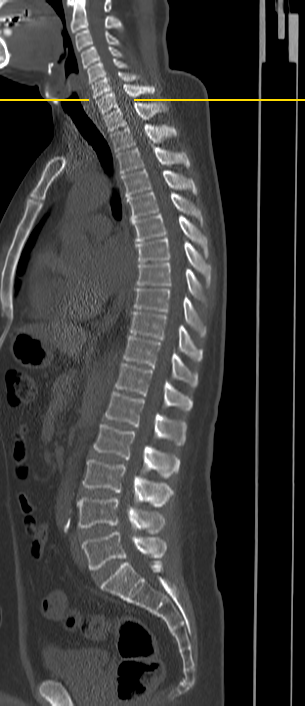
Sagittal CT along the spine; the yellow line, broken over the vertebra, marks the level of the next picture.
The slice is at C7.
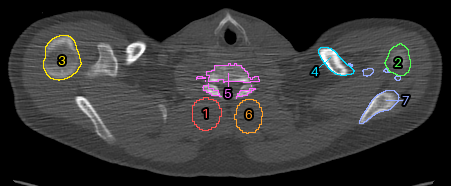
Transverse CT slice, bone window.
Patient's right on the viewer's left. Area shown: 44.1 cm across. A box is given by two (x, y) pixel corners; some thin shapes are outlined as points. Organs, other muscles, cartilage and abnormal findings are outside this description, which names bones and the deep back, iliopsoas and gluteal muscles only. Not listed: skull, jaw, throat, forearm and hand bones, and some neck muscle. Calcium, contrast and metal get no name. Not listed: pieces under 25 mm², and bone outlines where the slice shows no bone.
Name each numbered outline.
1: right paraspinal muscles (part)
2: left humerus
3: right humerus
4: left clavicle
5: C7
6: left paraspinal muscles (part)
7: left scapula
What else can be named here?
Right clavicle: (124, 40)-(145, 64)
Right scapula: (80, 42)-(119, 80) and outline (75, 96) (89, 99) (114, 137) (113, 141) (98, 134) (91, 120) (72, 101) and (158, 104)-(166, 119)